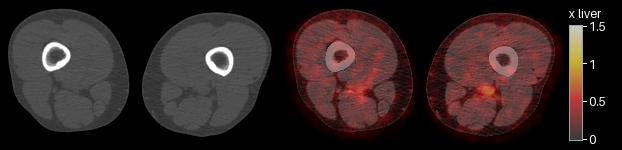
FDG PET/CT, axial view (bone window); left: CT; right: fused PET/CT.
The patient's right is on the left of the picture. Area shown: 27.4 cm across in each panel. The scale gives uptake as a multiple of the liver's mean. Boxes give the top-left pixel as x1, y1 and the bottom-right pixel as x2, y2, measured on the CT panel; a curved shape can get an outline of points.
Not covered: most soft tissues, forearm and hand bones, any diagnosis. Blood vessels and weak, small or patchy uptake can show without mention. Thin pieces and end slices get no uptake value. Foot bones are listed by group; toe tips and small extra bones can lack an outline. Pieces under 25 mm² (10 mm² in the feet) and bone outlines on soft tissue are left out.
The slice passes through the thighs.
Left femur, x1=205 y1=46 x2=233 y2=76, mean uptake 0.2 times the liver's. Right femur x1=41 y1=41 x2=70 y2=71: mean uptake 0.2 times the liver's.